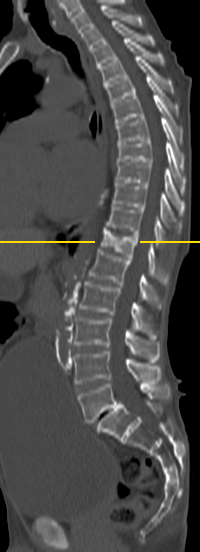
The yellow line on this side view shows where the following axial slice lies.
Level: T12.
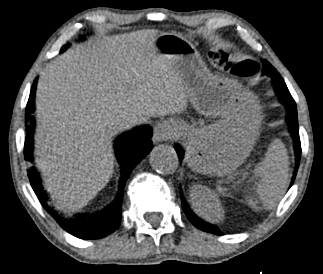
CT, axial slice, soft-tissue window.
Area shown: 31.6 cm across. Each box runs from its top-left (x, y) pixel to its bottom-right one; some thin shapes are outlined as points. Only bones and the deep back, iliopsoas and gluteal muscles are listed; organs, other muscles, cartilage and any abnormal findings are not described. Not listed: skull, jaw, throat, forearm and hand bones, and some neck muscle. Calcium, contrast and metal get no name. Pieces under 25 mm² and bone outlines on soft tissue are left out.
Structures:
Part of T11: (143, 228) to (168, 244)
T12 vertebra: (128, 173) to (173, 239)
Left 8th rib: (285, 77) to (298, 99)
Left 9th rib: (299, 126) to (307, 150)
Left 10th rib: (277, 185) to (296, 213)
Left 11th rib: (219, 233) to (248, 241)
Left 12th rib: (173, 207) to (181, 223)
Right 8th rib: (22, 83) to (30, 105)
Right 9th rib: (16, 128) to (24, 150)
Right 10th rib: (23, 183) to (42, 215)
Right 11th rib: (65, 233) to (90, 246)
Right 12th rib: (125, 212) to (133, 226)
Left deep back muscles: (162, 234) to (219, 253)
Right deep back muscles: (99, 236) to (153, 255)